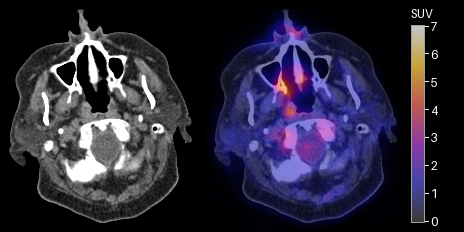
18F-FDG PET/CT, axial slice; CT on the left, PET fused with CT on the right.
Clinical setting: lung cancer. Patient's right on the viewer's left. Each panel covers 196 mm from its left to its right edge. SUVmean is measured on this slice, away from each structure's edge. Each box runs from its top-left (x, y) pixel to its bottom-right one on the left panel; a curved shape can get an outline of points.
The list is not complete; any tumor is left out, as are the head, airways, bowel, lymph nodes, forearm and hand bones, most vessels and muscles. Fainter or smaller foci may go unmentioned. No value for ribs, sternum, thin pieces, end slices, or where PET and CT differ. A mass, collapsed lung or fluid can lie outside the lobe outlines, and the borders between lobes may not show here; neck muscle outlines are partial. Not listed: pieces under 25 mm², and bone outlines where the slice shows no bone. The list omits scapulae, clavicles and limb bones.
Level of the upper cervical spine.
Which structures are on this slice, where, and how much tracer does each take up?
Anatomy and uptake:
- Cervical vertebrae (parts of two levels): (94, 119) to (127, 126) and (81, 122) to (90, 131) and (99, 124) to (104, 129)
Focal uptake at the level of the upper neck, right of the midline, in front of the spine, at (72, 76) to (87, 95): peak SUV 5.0 in this picture. A focus of increased uptake lies at the level of the upper neck, right of the midline, in front of the spine, at (81, 108) to (89, 114); peak SUV 4.4 in this picture.